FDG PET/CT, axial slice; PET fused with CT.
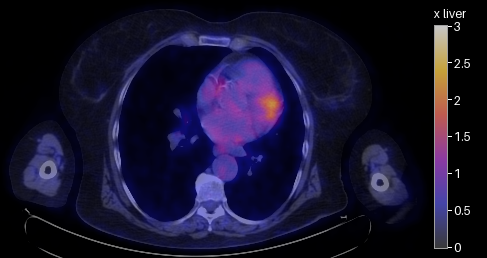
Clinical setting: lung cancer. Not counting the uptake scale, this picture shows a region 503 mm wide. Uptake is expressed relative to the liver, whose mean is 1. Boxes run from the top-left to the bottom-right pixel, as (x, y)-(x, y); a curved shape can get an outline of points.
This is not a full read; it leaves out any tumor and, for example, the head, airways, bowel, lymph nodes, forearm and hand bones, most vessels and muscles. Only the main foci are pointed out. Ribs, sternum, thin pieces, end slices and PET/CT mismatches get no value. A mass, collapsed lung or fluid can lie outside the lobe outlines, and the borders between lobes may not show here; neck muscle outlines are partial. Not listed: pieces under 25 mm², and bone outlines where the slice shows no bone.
Thoracic level.
Outlined structures:
- Lower lobe of the left lung: (225, 144)-(301, 219); about 0.3 x liver
- Lower lobe of the right lung: (119, 129)-(211, 219) and (192, 124)-(199, 129) and (188, 131)-(193, 135); about 0.2 x liver
- Middle lobe of the right lung: (132, 47)-(229, 131); about 0.1 x liver
- Upper lobe of the left lung: outline (252, 48) (269, 52) (295, 88) (304, 125) (301, 149) (283, 145) (262, 149) (251, 144) (259, 142) (265, 136) (271, 136) (282, 124) (287, 111) (282, 82) (274, 69); about 0.2 x liver
- Upper lobe of the right lung: outline (169, 46) (209, 46) (215, 49) (186, 71) (160, 74) (138, 88) (132, 98) (131, 113) (140, 129) (119, 137) (120, 116) (129, 86) (143, 65) (157, 52)
- Heart muscle: (247, 91)-(279, 129); up to 2.2 x liver
- Left atrium: (203, 109)-(250, 143); about 0.9 x liver
- Right atrium: (196, 74)-(215, 106); about 0.9 x liver
- Right ventricle: (233, 61)-(273, 94); about 0.9 x liver
- Aorta: (213, 155)-(237, 181) and (220, 88)-(237, 105); about 0.8 x liver
- Left paraspinal muscles: (214, 217)-(244, 231); about 0.5 x liver
- Right paraspinal muscles: (182, 217)-(205, 231); about 0.5 x liver
- Left humerus: (371, 173)-(387, 191); about 0.2 x liver
- Right humerus: (40, 161)-(56, 178); about 0.2 x liver
- Sternum: (199, 36)-(229, 46)
- Vertebrae (parts of two levels): (196, 175)-(223, 201) and (216, 206)-(222, 212) and (199, 207)-(205, 211) and (197, 212)-(223, 222)
- Right ribs: (119, 81)-(129, 103) and (113, 121)-(118, 139) and (114, 150)-(120, 170) and (123, 183)-(143, 214) and (177, 201)-(197, 223)
- Left ribs: (287, 71)-(300, 93) and (303, 112)-(308, 127) and (302, 141)-(307, 157) and (290, 171)-(301, 197) and (223, 202)-(264, 223)